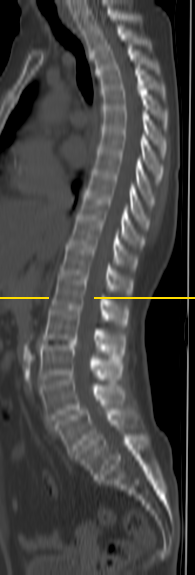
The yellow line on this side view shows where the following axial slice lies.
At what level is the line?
Level: L1.
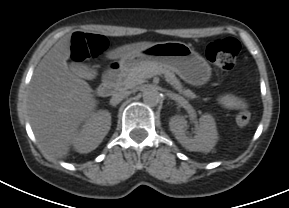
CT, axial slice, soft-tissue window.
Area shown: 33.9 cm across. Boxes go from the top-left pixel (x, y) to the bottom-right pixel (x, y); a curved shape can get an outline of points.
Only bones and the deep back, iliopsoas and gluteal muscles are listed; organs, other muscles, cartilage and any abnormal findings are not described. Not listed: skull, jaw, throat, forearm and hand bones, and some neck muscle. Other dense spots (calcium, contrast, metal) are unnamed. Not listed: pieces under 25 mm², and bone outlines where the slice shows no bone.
[{"structure": "L1", "location": "(108, 103) to (170, 149)"}, {"structure": "left rib 9", "location": "(261, 82) to (265, 94)"}, {"structure": "left rib 10", "location": "(254, 125) to (261, 139)"}, {"structure": "left rib 11", "location": "(206, 163) to (220, 168)"}, {"structure": "left rib 12", "location": "(177, 154) to (186, 159)"}, {"structure": "right rib 9", "location": "(26, 68) to (31, 83)"}, {"structure": "right rib 10", "location": "(26, 124) to (34, 140)"}, {"structure": "right rib 11", "location": "(61, 163) to (74, 169)"}, {"structure": "right rib 12", "location": "(96, 155) to (104, 161)"}, {"structure": "left paraspinal muscles", "location": "(145, 147) to (190, 181)"}, {"structure": "right paraspinal muscles", "location": "(87, 151) to (134, 183)"}]